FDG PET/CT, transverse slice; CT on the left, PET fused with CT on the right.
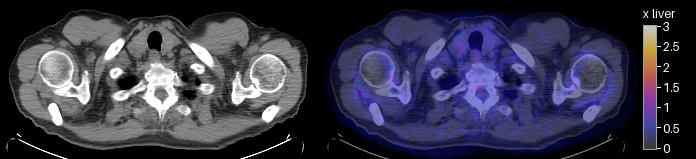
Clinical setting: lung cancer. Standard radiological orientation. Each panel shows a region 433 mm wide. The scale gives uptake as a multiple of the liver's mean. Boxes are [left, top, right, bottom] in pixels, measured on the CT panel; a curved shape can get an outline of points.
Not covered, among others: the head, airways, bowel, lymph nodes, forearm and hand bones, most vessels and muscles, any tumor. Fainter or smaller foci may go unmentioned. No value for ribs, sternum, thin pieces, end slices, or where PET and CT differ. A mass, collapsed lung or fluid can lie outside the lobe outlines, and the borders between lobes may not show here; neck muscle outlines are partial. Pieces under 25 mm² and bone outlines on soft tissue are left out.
Lower neck and top of the chest.
On this slice:
- Left upper lobe: [186, 91, 192, 96]
- Right upper lobe: [123, 84, 128, 87]
- Left thyroid lobe: [159, 29, 173, 53]; mean uptake 0.6 times the liver's
- Right thyroid lobe: [135, 30, 148, 52]
- Left deep back muscles: [166, 106, 187, 128]; mean uptake 0.4 times the liver's
- Right deep back muscles: [132, 103, 157, 127]; mean uptake 0.4 times the liver's
- Left clavicle: [192, 44, 213, 66]
- Right clavicle: [105, 40, 122, 60]
- Left humerus: [250, 54, 285, 93]; mean uptake 0.2 times the liver's
- Right humerus: [39, 50, 73, 89]; mean uptake 0.3 times the liver's
- Left scapula: [232, 75, 262, 103] and [262, 105, 279, 121]; mean uptake 0.4 times the liver's
- Right scapula: [53, 77, 89, 103] and [48, 103, 61, 124]; mean uptake 0.5 times the liver's
- Vertebrae (parts of three levels): [145, 64, 172, 81] and [143, 81, 177, 116] and [179, 106, 188, 114]; mean uptake 0.6 times the liver's
- Right ribs: [110, 68, 122, 78] and outline 143,81 145,87 142,90 132,93 124,99 118,100 115,97 115,93 123,90 129,91
- Left ribs: [191, 64, 202, 73] and outline 175,73 179,80 186,83 210,85 211,91 203,93 198,89 181,87 174,83